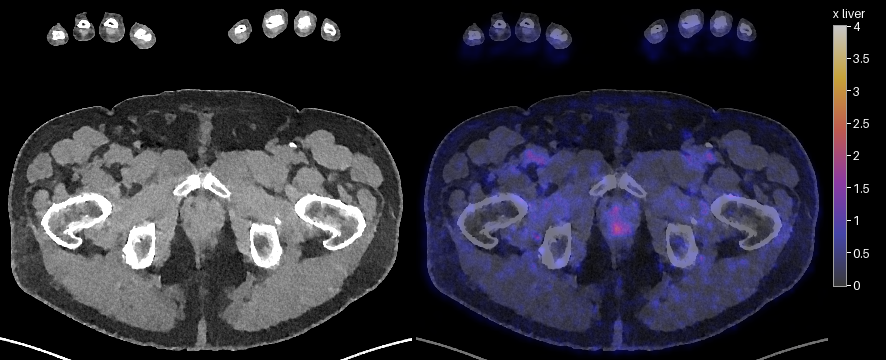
PET/CT with FDG, axial slice; left: CT; right: fused PET/CT.
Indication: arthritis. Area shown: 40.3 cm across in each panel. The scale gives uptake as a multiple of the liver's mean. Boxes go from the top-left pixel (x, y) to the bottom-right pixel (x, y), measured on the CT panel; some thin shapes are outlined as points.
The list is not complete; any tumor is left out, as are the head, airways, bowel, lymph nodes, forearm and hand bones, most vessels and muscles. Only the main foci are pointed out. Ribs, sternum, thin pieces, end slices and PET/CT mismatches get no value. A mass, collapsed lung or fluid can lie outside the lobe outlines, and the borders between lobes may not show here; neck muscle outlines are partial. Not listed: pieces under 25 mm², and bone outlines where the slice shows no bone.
The slice passes through the pelvis.
The left gluteus maximus is at (225, 252) to (358, 328), mean uptake 0.3 times the liver's. Right gluteus maximus, (45, 249) to (181, 328), mean uptake 0.3 times the liver's. The left iliopsoas is at (298, 167) to (323, 189), mean uptake 0.3 times the liver's. The right iliopsoas is at (82, 167) to (110, 188), mean uptake 0.3 times the liver's. Left ischium, (249, 223) to (281, 268), mean uptake 0.4 times the liver's. The left pubic bone is at (202, 173) to (230, 199), mean uptake 0.4 times the liver's. Right ischium, (123, 223) to (155, 270), mean uptake 0.3 times the liver's. The right pubic bone is at (172, 174) to (199, 199), mean uptake 0.3 times the liver's. The left femur is at (295, 194) to (365, 250), mean uptake 0.2 times the liver's. Right femur (40, 193) to (112, 248): mean uptake 0.2 times the liver's.